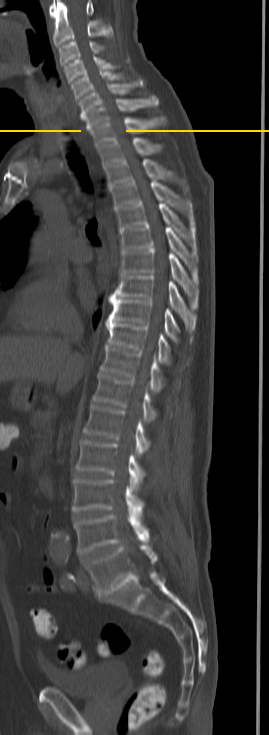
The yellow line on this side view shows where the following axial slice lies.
The slice is at T1.
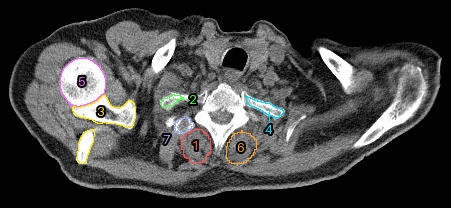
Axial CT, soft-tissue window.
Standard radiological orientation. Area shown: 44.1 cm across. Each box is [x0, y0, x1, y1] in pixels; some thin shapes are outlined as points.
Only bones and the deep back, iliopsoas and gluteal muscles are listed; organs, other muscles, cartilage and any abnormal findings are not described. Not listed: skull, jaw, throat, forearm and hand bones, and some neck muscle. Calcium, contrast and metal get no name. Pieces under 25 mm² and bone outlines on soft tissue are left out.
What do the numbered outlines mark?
1: right deep back muscles
2: right 1st rib
3: right scapula
4: left 1st rib
5: right humerus
6: left deep back muscles
7: T2 vertebra
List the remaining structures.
T1 vertebra: outline 218,87 236,93 247,113 265,118 249,118 237,126 226,136 217,154 211,132 195,116 204,111 207,96
Right 2nd rib: [167, 118, 175, 125]
Left clavicle: [319, 47, 356, 91]
Right clavicle: [152, 39, 175, 73]
Left scapula: outline 411,66 419,70 421,96 418,106 403,122 355,147 360,137 393,103 398,73 401,86 407,90 411,88 403,71 and [286, 125, 295, 140]